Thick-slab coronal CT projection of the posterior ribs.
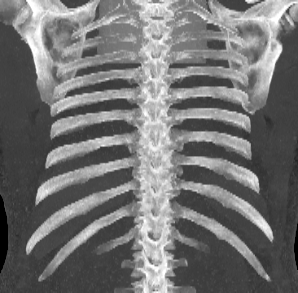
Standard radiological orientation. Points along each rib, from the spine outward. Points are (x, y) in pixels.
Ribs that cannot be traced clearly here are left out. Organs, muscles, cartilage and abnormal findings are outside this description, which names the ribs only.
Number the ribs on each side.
Right 1st rib: (124, 8) (106, 15)
Left 1st rib: (183, 8) (204, 11)
Right 2nd rib: (127, 20)
Left 2nd rib: (185, 20) (206, 21)
Right 3rd rib: (127, 37) (106, 39) (86, 44)
Left 3rd rib: (186, 37) (207, 34)
Right 4th rib: (126, 55) (105, 58) (84, 62)
Left 4th rib: (185, 54) (206, 52) (225, 55)
Right 5th rib: (125, 73) (104, 76) (83, 80)
Left 5th rib: (183, 72) (204, 70) (225, 72)
Right 6th rib: (125, 93) (104, 95) (83, 100)
Left 6th rib: (183, 93) (204, 92) (225, 93)
Right 7th rib: (124, 115) (103, 117) (82, 121)
Left 7th rib: (182, 115) (203, 113) (224, 116)
Right 8th rib: (124, 139) (104, 141) (83, 148)
Left 8th rib: (183, 138) (203, 135) (224, 140)
Right 9th rib: (125, 162) (104, 167) (84, 174)
Left 9th rib: (183, 160) (204, 161) (225, 167)
Right 10th rib: (125, 187) (104, 196) (83, 206)
Left 10th rib: (184, 185) (204, 189) (225, 198)
Right 11th rib: (125, 210) (104, 221) (83, 235)
Left 11th rib: (183, 211) (204, 221) (225, 233)
Right 12th rib: (124, 239) (104, 248)
Left 12th rib: (183, 239) (204, 247)